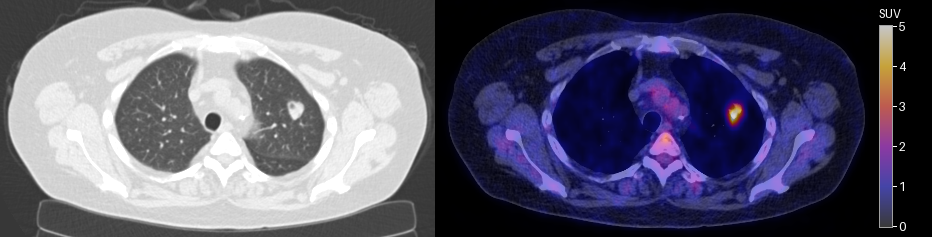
FDG PET/CT, transverse slice (lung window); CT on the left, PET fused with CT on the right.
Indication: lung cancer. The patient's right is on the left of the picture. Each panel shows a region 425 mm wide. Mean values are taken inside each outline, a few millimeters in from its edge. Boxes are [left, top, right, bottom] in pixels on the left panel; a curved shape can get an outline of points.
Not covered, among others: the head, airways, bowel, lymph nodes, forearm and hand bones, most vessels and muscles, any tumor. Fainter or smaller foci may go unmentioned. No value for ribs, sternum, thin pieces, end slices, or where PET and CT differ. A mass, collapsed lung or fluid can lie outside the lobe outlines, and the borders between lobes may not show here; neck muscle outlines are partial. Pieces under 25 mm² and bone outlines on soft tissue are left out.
Thoracic level.
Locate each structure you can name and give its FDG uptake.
| Structure | Location | Uptake |
|---|---|---|
| lower lobe of the left lung | [252, 155, 308, 175] | - |
| upper lobe of the left lung | [235, 58, 323, 161] | mean SUV 0.5 |
| upper lobe of the right lung | [115, 53, 209, 172] | mean SUV 0.5 |
| left paraspinal muscles | [229, 176, 260, 198] | mean SUV 1.1 |
| right paraspinal muscles | [183, 173, 218, 197] | mean SUV 0.9 |
| left scapula | outline 367,129 373,129 374,135 358,149 343,177 349,188 342,192 326,188 311,199 315,186 344,167 352,155 357,136 | mean SUV 1.2 |
| right scapula | outline 69,129 80,133 89,157 100,169 125,186 126,195 99,186 102,180 100,173 80,144 68,138 | mean SUV 1.3 |
| sternum | [200, 37, 239, 53] | - |
| vertebrae (parts of two levels) | [212, 133, 239, 154] and [207, 158, 217, 163] and [232, 161, 242, 164] and outline 207,162 214,162 223,168 241,164 242,167 233,171 226,179 226,183 223,184 215,170 206,164 and [244, 172, 254, 181] | mean SUV 2.2 |
| right ribs | [147, 42, 177, 61] and [112, 84, 125, 100] and [104, 111, 112, 127] and [110, 136, 131, 166] and [150, 164, 199, 181] | - |
| left ribs | [259, 47, 291, 69] and [313, 91, 328, 110] and [327, 118, 335, 135] and [312, 139, 331, 171] and [243, 159, 269, 180] | - |
A focus of increased uptake lies in the left lung field, in or next to the upper lobe of the left lung, at [288, 104, 303, 124]; peak above the display maximum of SUV 5.